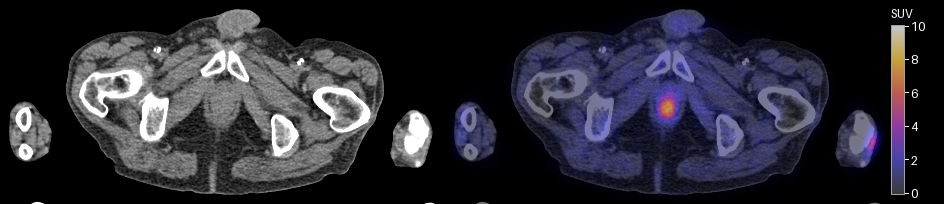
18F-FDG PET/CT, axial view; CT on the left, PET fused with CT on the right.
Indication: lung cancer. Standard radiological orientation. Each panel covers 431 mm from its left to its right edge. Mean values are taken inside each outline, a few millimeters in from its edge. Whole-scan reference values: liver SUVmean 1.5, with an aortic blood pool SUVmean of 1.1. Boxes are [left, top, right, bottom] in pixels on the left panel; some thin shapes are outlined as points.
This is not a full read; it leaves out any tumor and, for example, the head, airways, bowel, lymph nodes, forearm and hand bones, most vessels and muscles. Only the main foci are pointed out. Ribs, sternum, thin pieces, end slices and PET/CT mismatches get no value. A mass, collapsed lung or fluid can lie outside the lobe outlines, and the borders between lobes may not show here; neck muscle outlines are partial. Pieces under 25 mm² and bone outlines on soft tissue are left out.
Pelvic level.
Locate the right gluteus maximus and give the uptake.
Outline 102,121 125,130 146,146 192,158 195,170 189,176 168,176 126,163 113,138 100,125; SUVmean 0.9.
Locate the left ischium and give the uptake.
At [271, 114, 298, 156]; SUVmean 1.1.
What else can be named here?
Left gluteus maximus: [234, 138, 341, 179]; SUVmean 0.8
Right iliopsoas: [122, 50, 147, 65]; SUVmean 0.8
Right femoral artery: [154, 47, 159, 53]
Right femur: [79, 68, 143, 116]; SUVmean 0.4
Left femur: [313, 86, 369, 131]; SUVmean 0.4
Left pubic body: [228, 49, 247, 82]; SUVmean 1.5
Left iliopsoas: [310, 72, 327, 86]
Right pubic body: [200, 50, 224, 77]; SUVmean 1.4
Right ischium: [140, 97, 167, 140]; SUVmean 1.1
There is a focus of increased uptake in or next to an elbow, forearm or hand (peak SUV 5.1 in this picture), at [425, 139, 429, 148].
There is also increased uptake at [214, 97, 229, 117] (peak SUV 7.4 in this picture), outside the named organs.